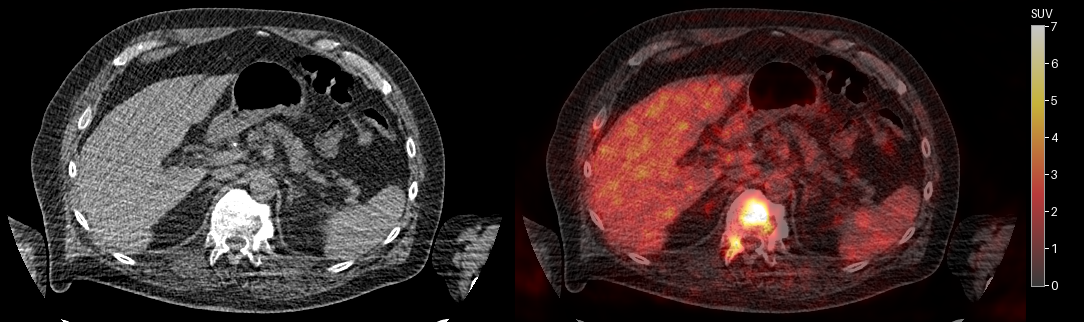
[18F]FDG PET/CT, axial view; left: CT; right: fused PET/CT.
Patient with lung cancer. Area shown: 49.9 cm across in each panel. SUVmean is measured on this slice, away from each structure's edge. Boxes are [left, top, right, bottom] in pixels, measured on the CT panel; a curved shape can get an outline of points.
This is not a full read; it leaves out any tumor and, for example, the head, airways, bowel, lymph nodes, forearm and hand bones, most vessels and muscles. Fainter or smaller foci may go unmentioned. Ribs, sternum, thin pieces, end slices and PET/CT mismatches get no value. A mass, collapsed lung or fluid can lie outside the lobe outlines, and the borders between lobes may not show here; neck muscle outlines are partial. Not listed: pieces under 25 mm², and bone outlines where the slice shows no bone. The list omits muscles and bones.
Abdominal level.
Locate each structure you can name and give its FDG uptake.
On this slice:
- Left adrenal gland: [283, 178, 299, 202]
- Right adrenal gland: [199, 181, 219, 194]
- Liver: [77, 74, 235, 251]; SUVmean about 2.5
- Pancreas: outline 267,121 278,121 289,128 309,152 313,164 306,170 297,168 281,140 256,139 250,142 248,131 and [337, 177, 359, 197]; SUVmean about 1.1, below the liver
- Spleen: [323, 186, 404, 259]; SUVmean about 1.7, below the liver
- Stomach: [210, 60, 306, 136]; SUVmean about 0.7, well below the liver
- Aorta: [250, 172, 275, 197]; SUVmean about 1.3, below the liver
- Inferior vena cava: [211, 165, 239, 179]; SUVmean about 1.5, below the liver
- Portal and splenic vein: [210, 149, 244, 164] and [305, 171, 326, 184]; SUVmean about 1.9, below the liver
There is a focus of increased uptake in the spine (peak over SUV 7, where the scale ends), at [225, 199, 255, 231]. There is a focus of increased uptake in the spine (peak SUV 6.4 in this picture), at [216, 237, 225, 252].